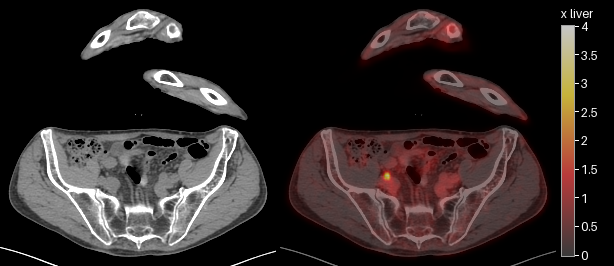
18F-FDG PET/CT, transverse slice; left: CT; right: fused PET/CT.
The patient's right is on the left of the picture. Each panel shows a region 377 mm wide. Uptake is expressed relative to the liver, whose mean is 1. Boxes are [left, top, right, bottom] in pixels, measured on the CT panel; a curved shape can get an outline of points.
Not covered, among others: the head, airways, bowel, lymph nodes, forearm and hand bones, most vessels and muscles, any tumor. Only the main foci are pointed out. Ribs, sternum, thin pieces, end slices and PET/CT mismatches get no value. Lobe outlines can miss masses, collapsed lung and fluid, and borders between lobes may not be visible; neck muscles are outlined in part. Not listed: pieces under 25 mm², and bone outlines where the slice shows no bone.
Pelvic level.
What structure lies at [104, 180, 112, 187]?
Right iliac vein.
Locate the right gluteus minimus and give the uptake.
Outline 37,143 40,144 43,154 45,170 62,195 50,190 42,180 34,159 34,149; mean uptake 0.3 times the liver's.
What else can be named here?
Right ilium: outline 47,129 51,131 58,170 63,179 76,187 93,189 94,197 101,206 101,217 107,231 105,238 108,244 95,236 69,196 51,180 47,171 45,146 40,135 42,130; mean uptake 0.4 times the liver's
Right gluteus maximus: outline 29,204 44,207 74,222 88,231 96,242 86,241 53,224 37,214; mean uptake 0.2 times the liver's
Sacrum: [96, 193, 182, 247]; mean uptake 0.3 times the liver's
Right deep back muscles: [116, 239, 134, 249]; mean uptake 0.5 times the liver's
Right iliac artery: [98, 176, 105, 183]
Left iliopsoas: [177, 141, 221, 185]; mean uptake 0.2 times the liver's
Left gluteus maximus: outline 238,206 243,206 242,210 226,224 195,241 184,243 189,234 196,229 219,219; mean uptake 0.2 times the liver's
Left ilium: outline 223,135 237,138 226,162 224,180 206,198 184,236 179,241 169,244 176,209 183,197 182,193 185,189 207,179 222,149; mean uptake 0.4 times the liver's
Left iliac artery: [172, 173, 177, 181]
Left deep back muscles: [144, 240, 162, 249]; mean uptake 0.3 times the liver's
Left gluteus medius: outline 244,157 248,157 254,165 254,193 243,202 232,205 196,224 201,212 237,181 239,167; mean uptake 0.2 times the liver's
Right gluteus medius: outline 25,153 31,154 35,170 47,190 66,200 78,212 79,219 64,215 48,206 27,202 19,191 18,184 21,162; mean uptake 0.2 times the liver's
Right iliopsoas: [57, 148, 98, 186]; mean uptake 0.2 times the liver's
Left gluteus minimus: outline 235,151 241,153 241,160 231,184 225,191 210,198 210,195 226,179 229,161; mean uptake 0.3 times the liver's
Left iliac vein: [161, 177, 175, 188]
There is increased uptake outside the named organs at [104, 173, 109, 179] (peak uptake 3.5 times the liver's mean).